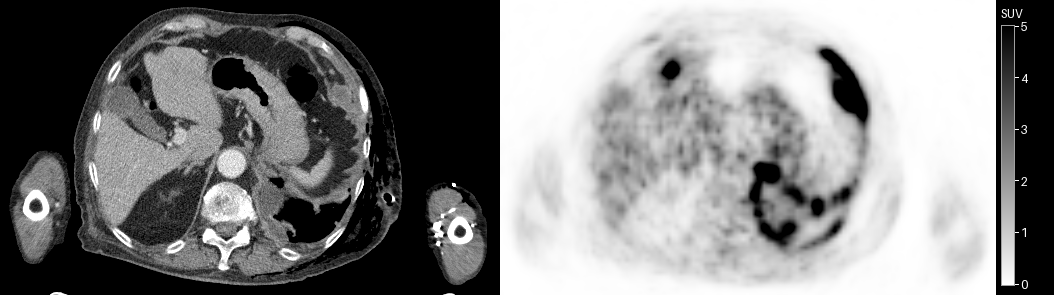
[18F]FDG PET/CT, transverse slice; left: CT; right: PET, darker meaning more uptake.
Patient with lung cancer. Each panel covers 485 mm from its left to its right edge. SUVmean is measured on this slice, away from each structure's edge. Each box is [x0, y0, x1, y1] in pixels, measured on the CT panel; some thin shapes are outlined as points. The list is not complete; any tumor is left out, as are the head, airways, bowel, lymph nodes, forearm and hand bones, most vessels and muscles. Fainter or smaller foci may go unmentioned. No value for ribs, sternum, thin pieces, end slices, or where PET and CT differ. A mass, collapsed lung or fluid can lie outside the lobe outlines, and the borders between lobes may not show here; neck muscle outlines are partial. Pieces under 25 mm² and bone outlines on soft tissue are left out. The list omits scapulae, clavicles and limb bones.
Level of the lung bases and upper abdomen.
The right adrenal is at [181, 161, 202, 174]. The gallbladder is at [106, 86, 162, 137], mean SUV 1.8. The liver is at [95, 46, 223, 224], mean SUV 1.9. Lower lobe of the left lung at [273, 198, 350, 237]. The spleen is at [292, 151, 331, 185]. The stomach with its contents is at [209, 55, 308, 162], mean SUV 1.6; in or next to it: peak above the display maximum of SUV 5. Aorta, [217, 149, 245, 177], mean SUV 1.7. IVC: [189, 148, 213, 160]. Portal or splenic vein at [172, 128, 187, 144]. Left paraspinal muscles, [232, 246, 282, 273], mean SUV 1.0. Right paraspinal muscles, [169, 245, 217, 267], mean SUV 0.9. The vertebrae (parts of two levels) are at outline 223,181 239,186 250,195 253,216 244,217 246,212 241,213 243,209 240,203 227,194 214,193 208,199 204,197 212,186 and [215, 217, 228, 220] and [238, 228, 248, 239] and [204, 229, 213, 233] and outline 204,234 214,234 223,240 240,237 248,242 231,249 225,262 227,268 221,270 218,267 220,248 203,242, mean SUV 1.6. Right ribs at [107, 61, 119, 82] and [94, 114, 99, 131] and [89, 163, 97, 187] and [114, 229, 131, 247] and [167, 240, 184, 253]. Left ribs at [360, 88, 367, 111] and [365, 138, 370, 157] and [355, 180, 362, 199] and [324, 229, 342, 247] and [278, 249, 299, 259].
Increased uptake in the lower chest or upper abdomen, left of the midline covers [320, 49, 367, 123] (peak above the display maximum of SUV 5). An area of increased uptake lies in the chest, left of the midline, next to the lower lobe of the left lung, covering [249, 165, 304, 244]; peak above the display maximum of SUV 5. A focus of increased uptake lies in the chest, left of the midline, next to the lower lobe of the left lung, at [308, 188, 353, 217]; peak above the display maximum of SUV 5. A focus of increased uptake lies in the chest, left of the midline, next to the lower lobe of the left lung and a left rib, at [314, 218, 343, 242]; peak above the display maximum of SUV 5. Focal uptake in the lower chest or upper abdomen, left of the midline, at [264, 208, 266, 217]: SUV up to 3.5 here. There is a focus of increased uptake in the chest, left of the midline, next to the lower lobe of the left lung (SUV up to 3.2 here), at [269, 203, 273, 210].
There is increased uptake at [161, 60, 179, 79] (peak above the display maximum of SUV 5).